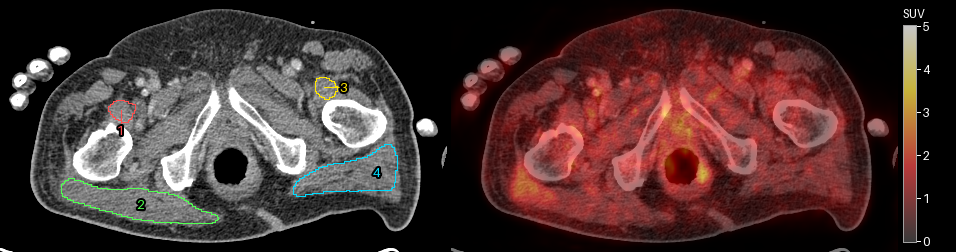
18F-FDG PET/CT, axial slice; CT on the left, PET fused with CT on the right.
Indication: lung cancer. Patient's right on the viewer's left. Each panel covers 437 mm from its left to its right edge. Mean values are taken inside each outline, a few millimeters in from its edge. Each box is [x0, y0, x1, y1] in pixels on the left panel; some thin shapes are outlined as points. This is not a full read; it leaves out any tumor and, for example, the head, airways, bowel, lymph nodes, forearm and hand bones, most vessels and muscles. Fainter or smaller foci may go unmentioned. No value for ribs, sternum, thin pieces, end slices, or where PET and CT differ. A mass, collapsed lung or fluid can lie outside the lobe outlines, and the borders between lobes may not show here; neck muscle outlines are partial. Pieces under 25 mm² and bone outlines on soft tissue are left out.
The slice passes through the pelvis.
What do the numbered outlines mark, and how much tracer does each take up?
1: right iliopsoas, SUVmean 1.3
2: right gluteus maximus, SUVmean 1.4
3: left iliopsoas, SUVmean 1.6
4: left gluteus maximus, SUVmean 1.0
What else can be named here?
Left ischium and pubic bone: outline 230,86 254,107 276,134 290,140 303,140 303,170 292,174 278,168 278,158 272,147 230,103; SUVmean 1.2
Right ischium and pubic bone: outline 212,91 217,94 220,105 192,151 189,160 191,183 181,190 173,190 162,174 161,160 184,148; SUVmean 1.5
Left femur: [322, 99, 386, 147]; SUVmean 1.0
Right femur: [73, 123, 132, 180]; SUVmean 1.2